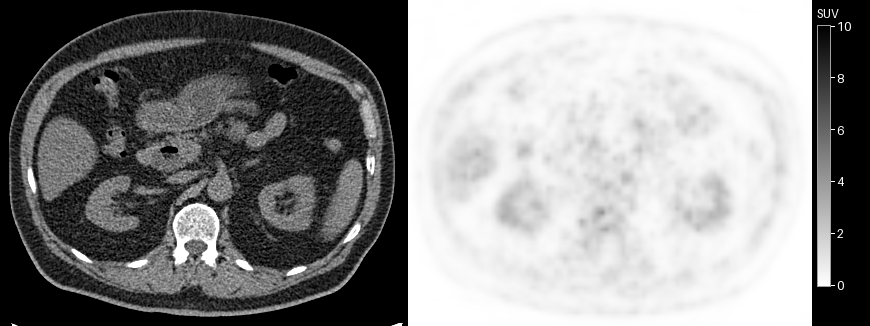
18F-FDG PET/CT, transverse slice; CT on the left, PET in inverted gray scale on the right.
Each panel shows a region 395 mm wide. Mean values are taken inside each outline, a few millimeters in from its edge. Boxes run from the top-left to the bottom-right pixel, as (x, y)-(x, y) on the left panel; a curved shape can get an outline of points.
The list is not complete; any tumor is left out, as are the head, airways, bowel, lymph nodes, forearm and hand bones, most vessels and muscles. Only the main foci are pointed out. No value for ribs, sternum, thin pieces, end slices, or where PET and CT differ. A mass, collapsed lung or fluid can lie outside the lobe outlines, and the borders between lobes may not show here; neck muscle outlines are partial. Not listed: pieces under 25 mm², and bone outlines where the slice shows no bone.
The slice passes through the abdomen.
Left adrenal gland at (246, 159)-(258, 164). Left kidney, (259, 175)-(315, 231), SUVmean 1.8. The right kidney is at (85, 176)-(138, 231), SUVmean 2.2. Liver (37, 116)-(96, 200): SUVmean 1.6. Pancreas, (160, 132)-(201, 171), SUVmean 1.5. Spleen: (322, 161)-(362, 237). The stomach is at (142, 73)-(245, 131), SUVmean 0.7. Aorta (206, 175)-(231, 200): SUVmean 1.4. Inferior vena cava: (169, 170)-(193, 183). Left deep back muscles (200, 261)-(274, 295): SUVmean 0.9. The right deep back muscles are at (111, 261)-(188, 291), SUVmean 0.8. The right psoas is at (165, 230)-(171, 243). The vertebra is at (172, 204)-(219, 266), SUVmean 2.0. Right ribs at (28, 167)-(34, 191) and (71, 249)-(90, 261) and (128, 261)-(145, 266). Left ribs at (368, 156)-(373, 172) and (345, 224)-(359, 241) and (237, 261)-(251, 269) and (288, 267)-(305, 274).